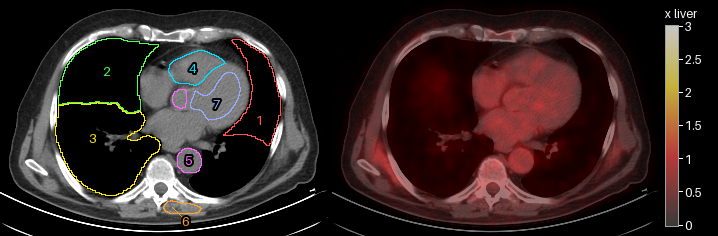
18F-FDG PET/CT, axial slice; CT on the left, PET fused with CT on the right.
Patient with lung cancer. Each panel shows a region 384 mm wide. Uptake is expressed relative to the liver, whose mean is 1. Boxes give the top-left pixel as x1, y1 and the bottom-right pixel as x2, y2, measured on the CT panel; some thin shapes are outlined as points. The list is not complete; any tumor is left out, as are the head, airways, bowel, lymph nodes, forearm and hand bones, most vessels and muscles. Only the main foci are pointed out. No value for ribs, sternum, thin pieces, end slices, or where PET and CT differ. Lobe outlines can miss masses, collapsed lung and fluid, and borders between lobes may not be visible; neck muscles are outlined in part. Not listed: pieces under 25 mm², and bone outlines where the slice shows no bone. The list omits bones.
The slice passes through the chest.
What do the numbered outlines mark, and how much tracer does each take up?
1: left upper lobe, mean uptake 0.2 times the liver's
2: right middle lobe, mean uptake 0.3 times the liver's
3: right lower lobe, mean uptake 0.3 times the liver's
4: right ventricle, mean uptake 0.6 times the liver's
5: aorta, mean uptake 0.8 times the liver's
6: left deep back muscles, mean uptake 0.4 times the liver's
7: left ventricle, mean uptake 0.7 times the liver's
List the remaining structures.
Left lower lobe: x1=190 y1=135 x2=268 y2=195; mean uptake 0.3 times the liver's
Myocardium: outline 224,64 238,66 245,72 249,82 249,95 239,116 230,124 216,128 209,120 227,115 239,98 241,87 237,75 232,71 224,72 206,94 195,87 213,70; mean uptake 0.5 times the liver's
Left atrium: x1=150 y1=109 x2=206 y2=144; mean uptake 0.8 times the liver's
Right atrium: x1=139 y1=66 x2=173 y2=107; mean uptake 0.8 times the liver's
Right deep back muscles: x1=124 y1=200 x2=154 y2=213; mean uptake 0.4 times the liver's